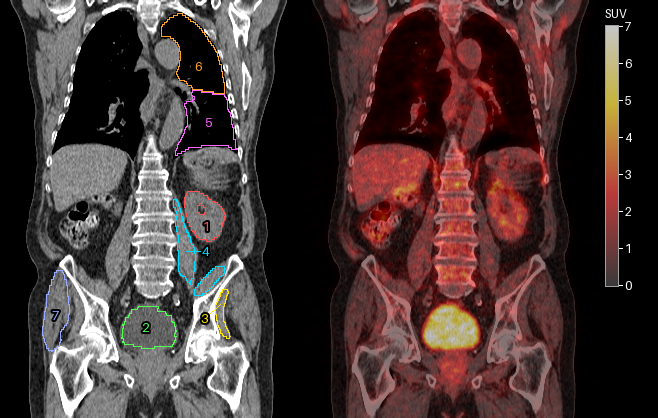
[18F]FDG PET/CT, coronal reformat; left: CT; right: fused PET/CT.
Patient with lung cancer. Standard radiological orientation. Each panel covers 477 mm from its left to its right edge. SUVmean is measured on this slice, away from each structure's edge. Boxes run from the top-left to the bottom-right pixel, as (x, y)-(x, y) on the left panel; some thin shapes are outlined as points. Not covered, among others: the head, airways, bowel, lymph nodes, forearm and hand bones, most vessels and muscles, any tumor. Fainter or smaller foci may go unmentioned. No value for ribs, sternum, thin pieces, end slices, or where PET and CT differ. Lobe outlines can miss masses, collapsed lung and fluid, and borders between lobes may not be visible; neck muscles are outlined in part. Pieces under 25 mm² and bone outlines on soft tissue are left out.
The plane lies in the back part of the trunk.
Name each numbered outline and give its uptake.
1: left kidney
2: urinary bladder, peak above SUV 7, the top of the scale
3: left gluteus minimus, SUVmean 0.8
4: left psoas and iliacus, SUVmean 1.0
5: left lower lobe, SUVmean 0.6
6: left upper lobe, SUVmean 0.5
7: right gluteus medius, SUVmean 0.7
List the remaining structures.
Liver: (51, 144)-(125, 211); SUVmean 2.0 away from the focus
Right lower lobe: (53, 77)-(147, 156); SUVmean 0.5
Right upper lobe: (71, 11)-(146, 98); SUVmean 0.5
Spleen: (182, 146)-(235, 188); SUVmean 1.5
Aorta: (159, 92)-(183, 149) and (154, 39)-(178, 70); SUVmean 1.3
Pulmonary artery: (173, 81)-(190, 93)
Left gluteus medius: (226, 270)-(257, 338); SUVmean 0.8
Right gluteus minimus: outline (70, 287) (73, 287) (78, 292) (82, 300) (84, 316) (77, 335) (68, 340) (63, 346) (60, 346) (61, 341) (64, 340) (71, 329) (74, 316); SUVmean 1.0
Right iliopsoas: outline (126, 202) (128, 202) (130, 208) (127, 267) (123, 275) (113, 285) (110, 295) (101, 297) (83, 286) (79, 278) (79, 270) (82, 270) (92, 279) (109, 280) (106, 259); SUVmean 1.2
Left ilium and acetabulum: outline (231, 255) (237, 255) (242, 267) (228, 279) (214, 304) (214, 321) (219, 336) (214, 340) (204, 340) (200, 343) (205, 352) (203, 361) (186, 363) (187, 339) (194, 321) (194, 300) (210, 291) (219, 282) (225, 273) (228, 259); SUVmean 0.9
Left inferior pubic (ischiopubic) ramus and ischium: (169, 375)-(179, 389); SUVmean 1.0
Right ilium and acetabulum: outline (65, 255) (70, 255) (73, 261) (78, 282) (85, 289) (102, 298) (107, 304) (107, 323) (117, 352) (117, 361) (107, 361) (106, 363) (100, 361) (100, 354) (104, 350) (103, 343) (97, 336) (84, 336) (81, 333) (81, 326) (85, 318) (85, 306) (71, 279) (59, 265); SUVmean 1.0
Right inferior pubic (ischiopubic) ramus and ischium: (124, 375)-(133, 387)
Sacrum: (142, 292)-(158, 297) and (163, 291)-(167, 293)
Left clavicle: (195, 0)-(205, 5)
Right clavicle: (102, 0)-(106, 1)
Left femur: (196, 334)-(248, 411); SUVmean 0.5
Right femur: (50, 334)-(105, 417); SUVmean 0.6
Left humerus: (233, 0)-(260, 14); SUVmean 0.3
Right humerus: (45, 0)-(75, 14); SUVmean 0.2
Left scapula: (228, 2)-(249, 46) and (242, 62)-(250, 108) and (211, 0)-(219, 8); SUVmean 0.7
Right scapula: (56, 6)-(74, 21) and (86, 0)-(92, 5); SUVmean 0.6
Vertebrae (parts of 10 levels): (144, 0)-(152, 1) and (138, 0)-(161, 16) and (140, 17)-(158, 29) and (144, 139)-(158, 155) and (140, 156)-(167, 173) and (136, 176)-(170, 194) and (133, 197)-(172, 216) and (133, 219)-(172, 237) and (133, 242)-(174, 260) and (133, 264)-(172, 284); SUVmean 2.5
Right ribs: (102, 4)-(127, 14) and (83, 24)-(94, 33) and (76, 47)-(80, 53) and (70, 64)-(74, 76) and (67, 82)-(72, 91) and (64, 97)-(69, 106) and (58, 114)-(64, 125) and (51, 131)-(56, 143) and (46, 156)-(50, 166) and (46, 184)-(48, 190)
Left ribs: outline (173, 0) (178, 2) (180, 6) (188, 9) (193, 16) (187, 16) (181, 10) (177, 10) (176, 8) (170, 6) and (204, 30)-(215, 38) and (218, 51)-(221, 57) and (222, 66)-(227, 72) and (226, 79)-(230, 89) and (228, 94)-(233, 104) and (231, 109)-(237, 119) and (234, 126)-(237, 134) and (238, 146)-(241, 158) and (242, 174)-(246, 183)
There is a focus of increased uptake in the liver (peak SUV 4.1 in this picture), at (93, 189)-(95, 194).